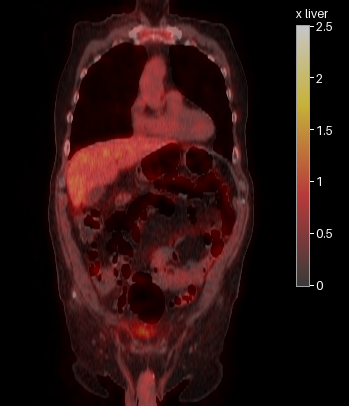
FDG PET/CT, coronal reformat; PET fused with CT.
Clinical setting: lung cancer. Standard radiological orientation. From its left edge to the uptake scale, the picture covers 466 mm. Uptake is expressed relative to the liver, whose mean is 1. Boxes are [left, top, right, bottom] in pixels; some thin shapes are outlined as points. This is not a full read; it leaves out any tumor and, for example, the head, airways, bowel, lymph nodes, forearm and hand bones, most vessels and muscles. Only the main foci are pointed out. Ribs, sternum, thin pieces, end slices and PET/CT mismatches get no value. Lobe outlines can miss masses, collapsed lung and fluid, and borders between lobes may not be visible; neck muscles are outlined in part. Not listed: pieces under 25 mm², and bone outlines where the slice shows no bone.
The plane lies in the front part of the trunk.
[{"structure": "gallbladder", "location": "[83, 187, 103, 205]", "uptake": "mean uptake 0.5 times the liver's"}, {"structure": "liver", "location": "[67, 137, 171, 208]", "uptake": "here 0.9 times the whole liver's mean"}, {"structure": "right lower lobe", "location": "outline 80,141 93,141 93,143 86,143 85,146 78,146 77,149 73,150 72,155 70,155 70,144 79,144"}, {"structure": "right middle lobe", "location": "[70, 91, 133, 143]", "uptake": "mean uptake 0.1 times the liver's"}, {"structure": "left upper lobe", "location": "[170, 47, 232, 158]", "uptake": "mean uptake 0.1 times the liver's"}, {"structure": "right upper lobe", "location": "[81, 44, 146, 96]", "uptake": "mean uptake 0.1 times the liver's"}, {"structure": "stomach", "location": "[136, 144, 179, 180] and [183, 147, 215, 174]", "uptake": "mean uptake 0.3 times the liver's"}, {"structure": "myocardium", "location": "[177, 109, 215, 143]", "uptake": "mean uptake 0.4 times the liver's"}, {"structure": "right atrium", "location": "[128, 97, 149, 136]", "uptake": "mean uptake 0.6 times the liver's"}, {"structure": "left ventricle", "location": "[187, 116, 210, 136]", "uptake": "mean uptake 0.6 times the liver's"}, {"structure": "right ventricle", "location": "[149, 100, 186, 140]", "uptake": "mean uptake 0.6 times the liver's"}, {"structure": "aorta", "location": "[139, 59, 165, 108]", "uptake": "mean uptake 0.7 times the liver's"}, {"structure": "pulmonary artery", "location": "[166, 91, 180, 99]"}, {"structure": "sternum", "location": "[133, 25, 173, 43]"}, {"structure": "right ribs", "location": "[95, 56, 99, 61] and [81, 69, 85, 77] and [74, 94, 77, 102] and [67, 112, 72, 121] and [65, 141, 69, 155]"}, {"structure": "left ribs", "location": "[208, 56, 213, 61] and [221, 69, 225, 77] and [226, 91, 230, 99] and [232, 112, 236, 121] and [232, 147, 237, 161]"}]